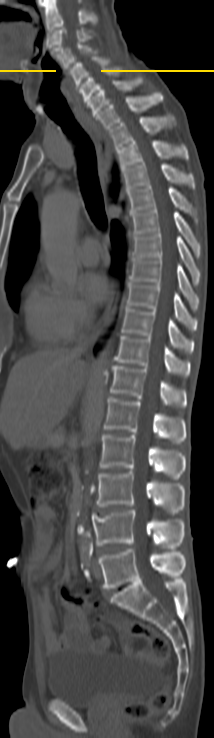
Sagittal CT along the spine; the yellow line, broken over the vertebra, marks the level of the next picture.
The line runs through the body of C5.
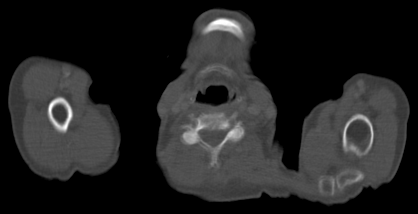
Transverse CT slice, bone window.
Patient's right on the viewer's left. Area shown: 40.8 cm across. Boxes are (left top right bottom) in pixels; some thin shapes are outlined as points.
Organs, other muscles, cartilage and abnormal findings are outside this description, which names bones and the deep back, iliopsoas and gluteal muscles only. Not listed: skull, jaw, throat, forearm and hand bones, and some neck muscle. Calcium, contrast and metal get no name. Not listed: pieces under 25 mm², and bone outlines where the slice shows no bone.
Labeled structures:
- C5 vertebra: (183 113 236 142) and (235 122 241 127)
- Part of C6: outline 234,128 241,128 242,135 236,141 226,140 215,159 207,149 200,145 198,139 192,136 192,134 196,134 207,145 214,148
- Left clavicle: (318 177 335 193)
- Left humerus: (342 113 373 157)
- Right humerus: (48 96 72 134)
- Left scapula: (336 168 363 188)
- Left deep back muscles (part): (223 154 242 173)
- Right deep back muscles (part): (187 163 197 172)